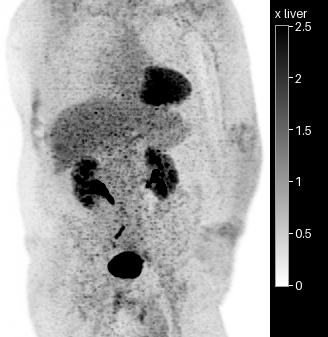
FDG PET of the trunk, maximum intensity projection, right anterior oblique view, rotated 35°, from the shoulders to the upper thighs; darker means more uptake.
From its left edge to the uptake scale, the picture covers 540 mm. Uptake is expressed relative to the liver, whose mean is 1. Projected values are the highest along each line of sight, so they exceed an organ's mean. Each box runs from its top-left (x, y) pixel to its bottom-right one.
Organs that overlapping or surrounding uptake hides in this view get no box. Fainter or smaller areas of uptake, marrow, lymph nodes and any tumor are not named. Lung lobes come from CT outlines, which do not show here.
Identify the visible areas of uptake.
Heart (106, 61) to (193, 114): peak above 2.5 times the liver's mean, the top of the scale. The liver is at (48, 93) to (177, 177), projected value about 1.4 x the liver's mean. Left kidney, (142, 143) to (180, 202), peak above 2.5 times the liver's mean, the top of the scale. Right kidney (69, 151) to (107, 210): peak above 2.5 times the liver's mean, the top of the scale. Urinary bladder, (105, 247) to (146, 281), peak above 2.5 times the liver's mean, the top of the scale.
Further areas of uptake project over the abdomen or pelvis at (113, 224) to (125, 239); peak above 2.5 times the liver's mean, the top of the scale.